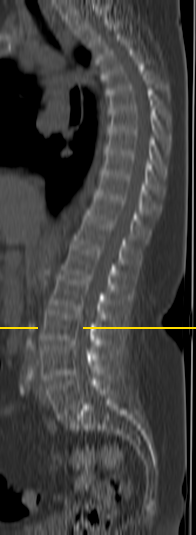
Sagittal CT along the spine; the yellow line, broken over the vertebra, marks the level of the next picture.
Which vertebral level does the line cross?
The line runs through the body of L3.
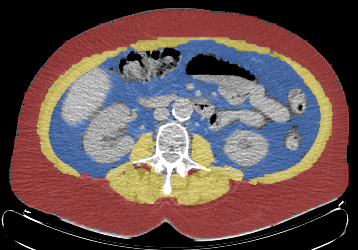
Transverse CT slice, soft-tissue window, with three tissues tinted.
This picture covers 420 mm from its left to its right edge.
Tissue areas on this L3 slice:
Red: subcutaneous fat, 342 cm²
Blue: visceral fat, 173 cm²
Yellow: skeletal muscle, 130 cm²